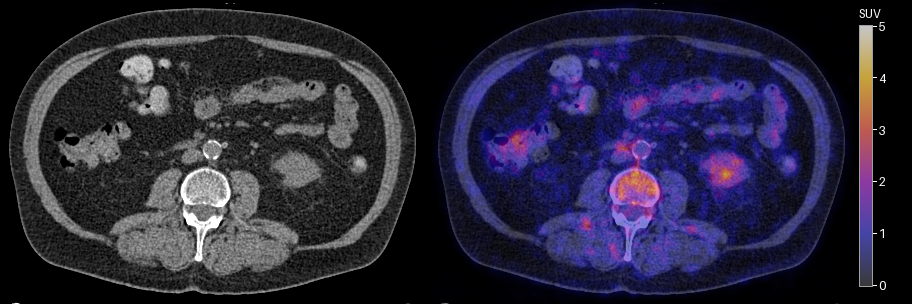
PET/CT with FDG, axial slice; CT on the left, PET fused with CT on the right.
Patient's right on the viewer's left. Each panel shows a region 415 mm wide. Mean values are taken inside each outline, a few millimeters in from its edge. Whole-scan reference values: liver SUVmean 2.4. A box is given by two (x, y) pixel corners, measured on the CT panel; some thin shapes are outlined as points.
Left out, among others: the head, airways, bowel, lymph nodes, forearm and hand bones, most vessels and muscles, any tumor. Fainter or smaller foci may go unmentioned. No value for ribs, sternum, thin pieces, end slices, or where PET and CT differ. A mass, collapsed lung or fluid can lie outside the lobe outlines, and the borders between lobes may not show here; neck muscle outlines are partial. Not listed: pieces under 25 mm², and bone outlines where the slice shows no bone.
Abdomen.
On this slice:
- Left kidney: (274, 153)-(319, 187); SUVmean 2.2, similar to the liver
- Aorta: (203, 141)-(222, 158); SUVmean 1.2, below the liver
- Inferior vena cava: (181, 148)-(200, 163)
- Left deep back muscles: (206, 228)-(284, 272); SUVmean 0.8
- Right deep back muscles: (120, 225)-(193, 267); SUVmean 0.9
- Left psoas: (232, 171)-(257, 215); SUVmean 1.0
- Right psoas: (151, 170)-(179, 209); SUVmean 0.9
- Vertebra: (180, 168)-(230, 206) and outline (185, 213) (188, 216) (193, 214) (200, 222) (220, 218) (216, 227) (209, 227) (205, 231) (200, 247) (202, 256) (200, 260) (195, 260) (197, 228) (186, 221); SUVmean 2.5